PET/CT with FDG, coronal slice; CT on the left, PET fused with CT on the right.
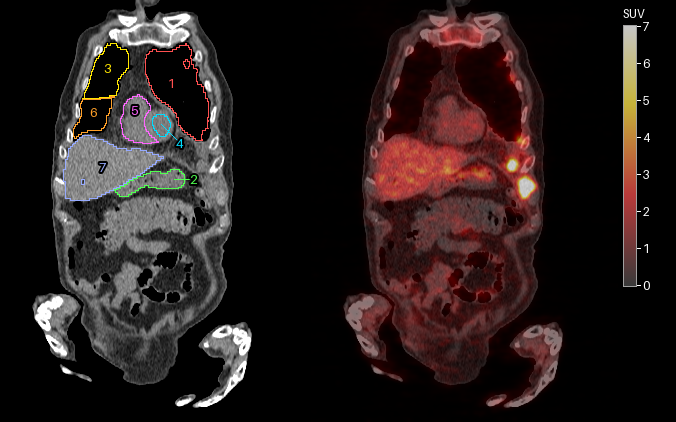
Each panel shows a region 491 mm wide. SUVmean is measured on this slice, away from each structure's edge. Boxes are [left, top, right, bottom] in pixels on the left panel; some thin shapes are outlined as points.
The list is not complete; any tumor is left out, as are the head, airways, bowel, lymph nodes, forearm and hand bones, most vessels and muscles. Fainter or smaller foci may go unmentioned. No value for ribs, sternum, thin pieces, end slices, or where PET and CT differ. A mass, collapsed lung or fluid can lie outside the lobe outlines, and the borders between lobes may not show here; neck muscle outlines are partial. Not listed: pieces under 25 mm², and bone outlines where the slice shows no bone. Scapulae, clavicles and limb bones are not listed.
The plane lies in the front part of the trunk.
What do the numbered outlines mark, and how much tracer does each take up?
1: left upper lobe, SUVmean about 0.5, well below the liver
2: stomach, SUVmean about 1.7; in or next to it: peak SUV 4.0 in this picture
3: right upper lobe, SUVmean about 0.4, well below the liver
4: left ventricle, SUVmean about 1.9, below the liver
5: right ventricle, SUVmean about 1.3, below the liver
6: right middle lobe, SUVmean about 0.5, well below the liver
7: liver, SUVmean about 2.5
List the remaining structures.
Myocardium: [145, 107, 175, 140]; SUVmean about 1.4, below the liver
Sternum: [126, 24, 169, 46]
Right ribs: [109, 30, 119, 38] and [94, 47, 101, 55] and [82, 79, 87, 87] and [76, 105, 79, 115] and [67, 129, 71, 140] and [59, 146, 64, 157] and [56, 178, 62, 185]
Left ribs: [176, 28, 188, 40] and [194, 53, 201, 59] and [204, 81, 210, 91] and [211, 107, 215, 121] and [209, 135, 217, 147] and [211, 156, 222, 172]
Focal uptake in the lower chest or upper abdomen, left of the midline, next to a left rib, at [206, 137, 210, 142]: peak SUV 4.4 in this picture.
There is also increased uptake at [206, 176, 224, 198] and [195, 159, 206, 170] (highest among them: peak over SUV 7, where the scale ends), outside the named organs.